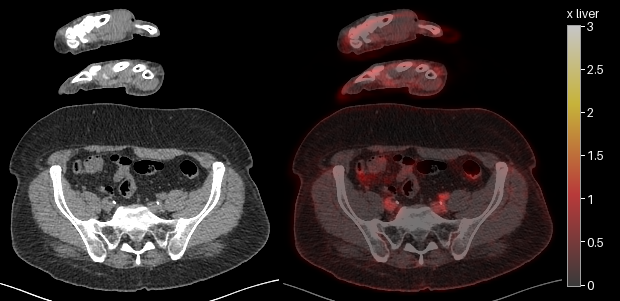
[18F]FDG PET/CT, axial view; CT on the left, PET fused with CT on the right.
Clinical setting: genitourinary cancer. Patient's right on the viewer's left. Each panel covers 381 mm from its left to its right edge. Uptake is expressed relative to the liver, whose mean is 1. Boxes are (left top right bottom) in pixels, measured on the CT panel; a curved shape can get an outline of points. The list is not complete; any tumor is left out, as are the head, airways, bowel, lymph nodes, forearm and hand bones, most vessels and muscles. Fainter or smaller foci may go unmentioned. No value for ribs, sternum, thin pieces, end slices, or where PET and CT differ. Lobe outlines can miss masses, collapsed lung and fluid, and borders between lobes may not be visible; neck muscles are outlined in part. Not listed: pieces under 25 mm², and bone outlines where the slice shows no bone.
Pelvic level.
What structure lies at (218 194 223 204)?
Left gluteus minimus.
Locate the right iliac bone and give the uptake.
Outline 54,165 60,167 60,186 66,205 80,220 91,219 89,226 105,250 105,256 101,262 93,260 79,231 56,203 53,179 49,172 50,167; about 0.1 x liver.
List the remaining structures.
Left iliac artery: (159 193 166 199)
Right paraspinal muscles: (109 251 133 266); about 0.2 x liver
Left paraspinal muscles: (144 251 165 265); about 0.1 x liver
Right gluteus minimus: outline 47,176 52,185 53,197 61,215 49,204 45,186 45,178
Left iliopsoas muscle: (163 170 214 216); about 0.1 x liver
Right iliopsoas muscle: (61 179 100 219); about 0.1 x liver
Right iliac artery: (102 197 106 201)
Left iliac bone: outline 215,162 220,162 224,166 216,203 196,224 183,253 173,260 169,254 168,245 178,232 180,219 194,217 211,196 215,184 213,169; about 0.1 x liver
Left iliac vein: (147 201 163 212)
Left gluteus maximus: (192 242 223 256); about 0.1 x liver
Right gluteus medius: outline 35,179 41,181 48,204 55,214 80,236 81,246 61,240 39,227 33,216 28,196 28,187; about 0.1 x liver
Right iliac vein: (102 200 111 210)
Left gluteus medius: (191 175 242 244); about 0.2 x liver
Sacrum: (90 207 179 249) and outline 148,242 154,245 154,248 139,253 139,263 136,263 136,253 121,249 123,244 127,244 134,251 140,251; about 0.1 x liver
Right gluteus maximus: (50 243 84 261); about 0.1 x liver